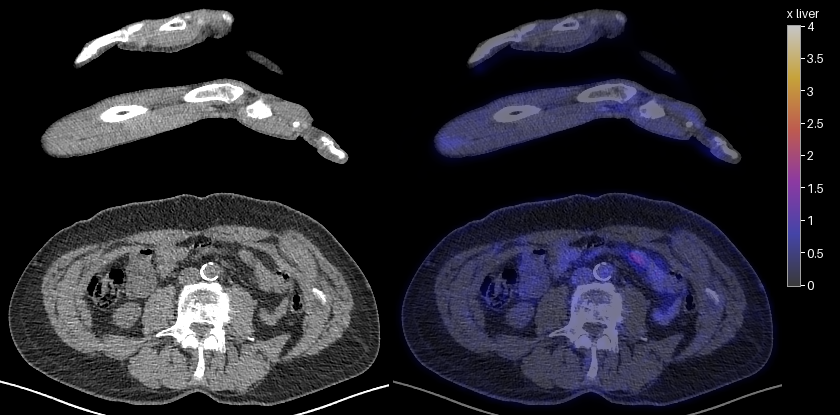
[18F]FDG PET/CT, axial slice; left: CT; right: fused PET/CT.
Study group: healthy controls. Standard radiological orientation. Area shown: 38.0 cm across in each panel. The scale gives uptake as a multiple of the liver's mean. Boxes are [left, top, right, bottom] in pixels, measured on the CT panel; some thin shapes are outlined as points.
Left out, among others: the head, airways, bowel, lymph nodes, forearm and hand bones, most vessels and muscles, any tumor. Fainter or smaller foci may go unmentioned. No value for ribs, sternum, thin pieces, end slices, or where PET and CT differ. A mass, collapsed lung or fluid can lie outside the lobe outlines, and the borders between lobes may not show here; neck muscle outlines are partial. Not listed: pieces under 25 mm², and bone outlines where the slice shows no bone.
Abdominal level.
Right kidney at [111, 303, 141, 328]. The aorta is at [200, 263, 221, 280], mean uptake 0.7 times the liver's. Inferior vena cava [179, 267, 199, 283]: mean uptake 0.7 times the liver's. The left deep back muscles are at [207, 345, 264, 389], mean uptake 0.2 times the liver's. Right deep back muscles, [130, 341, 194, 386], mean uptake 0.2 times the liver's. Left psoas [230, 287, 252, 332]: mean uptake 0.2 times the liver's. Right psoas [142, 287, 175, 329]: mean uptake 0.2 times the liver's. Vertebrae (parts of two levels), [156, 284, 229, 351] and [184, 336, 197, 346] and [204, 336, 217, 349] and [196, 348, 203, 375], mean uptake 0.3 times the liver's.